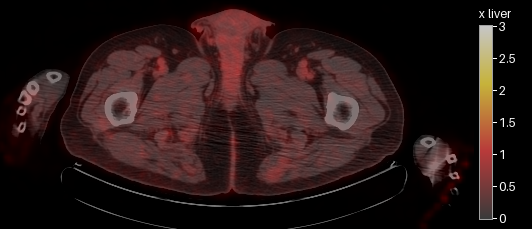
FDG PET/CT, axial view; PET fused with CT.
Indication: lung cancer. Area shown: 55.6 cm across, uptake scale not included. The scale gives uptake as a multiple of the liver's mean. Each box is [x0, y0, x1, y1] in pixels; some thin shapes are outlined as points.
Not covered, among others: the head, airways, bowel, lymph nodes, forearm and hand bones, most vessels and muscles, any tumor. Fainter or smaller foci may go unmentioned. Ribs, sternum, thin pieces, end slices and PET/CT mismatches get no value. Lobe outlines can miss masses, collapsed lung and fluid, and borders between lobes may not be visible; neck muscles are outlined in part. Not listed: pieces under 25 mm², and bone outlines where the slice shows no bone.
Level of the upper thighs, below the pelvic bones.
Outlined structures:
Left gluteus maximus: [260, 138, 359, 181]; about 0.3 x liver
Right gluteus maximus: [103, 134, 202, 180]; about 0.3 x liver
Left femur: [325, 92, 358, 130]; about 0.1 x liver
Right femur: [104, 91, 137, 125]; about 0.2 x liver